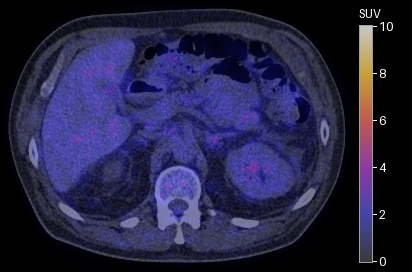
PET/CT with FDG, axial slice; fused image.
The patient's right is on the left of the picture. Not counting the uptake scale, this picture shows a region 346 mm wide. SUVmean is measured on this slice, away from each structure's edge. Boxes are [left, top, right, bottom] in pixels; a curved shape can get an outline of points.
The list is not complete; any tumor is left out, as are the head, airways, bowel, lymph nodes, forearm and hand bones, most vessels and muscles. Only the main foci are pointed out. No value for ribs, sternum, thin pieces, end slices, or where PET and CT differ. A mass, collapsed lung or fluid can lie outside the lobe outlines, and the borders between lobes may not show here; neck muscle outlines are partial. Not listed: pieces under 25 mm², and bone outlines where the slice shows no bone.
The slice passes through the abdomen.
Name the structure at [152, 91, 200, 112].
Pancreas, mean SUV 1.7, similar to the liver.
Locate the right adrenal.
At [135, 136, 144, 141].
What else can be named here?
Aorta: [172, 139, 195, 162]; mean SUV 1.7, similar to the liver
Portal or splenic vein: [138, 106, 209, 122]
Vertebrae (parts of two levels): [155, 166, 201, 229] and [207, 210, 215, 215] and [165, 216, 175, 224] and [182, 217, 191, 222] and [175, 228, 183, 242]; mean SUV 1.9
IVC: [139, 126, 158, 138]
Right paraspinal muscles: [98, 222, 172, 249]; mean SUV 1.0
Stomach with its contents: [148, 77, 163, 87]
Left adrenal: [205, 131, 235, 145]
Right ribs: [41, 83, 52, 95] and [30, 137, 37, 165] and [58, 203, 81, 219] and [121, 219, 137, 225]
Left kidney: [225, 143, 294, 198]; mean SUV 1.9, similar to the liver
Right kidney: [102, 160, 121, 181]
Left ribs: [321, 119, 328, 142] and [295, 188, 314, 207] and [232, 219, 258, 227]
Gallbladder: [102, 83, 121, 101]
Left paraspinal muscles: [188, 219, 260, 249]; mean SUV 0.8
Liver: [42, 36, 134, 190]; mean SUV 1.9